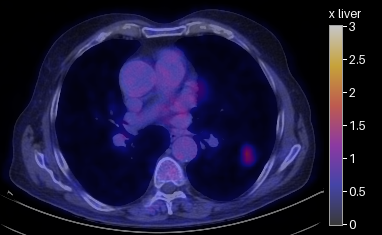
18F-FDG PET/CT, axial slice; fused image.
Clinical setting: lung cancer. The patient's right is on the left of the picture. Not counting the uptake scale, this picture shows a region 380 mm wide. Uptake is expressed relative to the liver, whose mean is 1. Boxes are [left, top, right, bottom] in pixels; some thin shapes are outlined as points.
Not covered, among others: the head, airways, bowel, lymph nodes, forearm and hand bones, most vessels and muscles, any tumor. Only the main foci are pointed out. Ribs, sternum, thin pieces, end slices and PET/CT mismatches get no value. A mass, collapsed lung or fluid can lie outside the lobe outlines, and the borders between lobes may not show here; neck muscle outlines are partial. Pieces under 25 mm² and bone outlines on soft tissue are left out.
Chest.
Left lower lobe, [187, 110, 275, 199] and [191, 127, 198, 131], mean uptake 0.2 times the liver's. Right lower lobe, [64, 127, 168, 204], mean uptake 0.2 times the liver's. The right middle lobe is at [57, 62, 125, 152], mean uptake 0.2 times the liver's. The left upper lobe is at [178, 36, 275, 132], mean uptake 0.2 times the liver's. Right upper lobe, [76, 40, 138, 67], mean uptake 0.1 times the liver's. Aorta, [121, 60, 154, 93] and [172, 136, 197, 161], mean uptake 0.8 times the liver's. Main pulmonary artery, [156, 52, 183, 90], mean uptake 0.8 times the liver's. Pulmonary artery at [137, 108, 153, 126] and [210, 138, 217, 145]. Left deep back muscles, [174, 201, 206, 214], mean uptake 0.4 times the liver's. The right deep back muscles are at [134, 201, 165, 216], mean uptake 0.6 times the liver's. Left scapula: [279, 145, 300, 170]. Right scapula: outline 36,151 42,154 44,165 52,172 54,178 69,187 69,190 54,181 49,172 37,163 35,159. Sternum: [141, 25, 185, 37]. The vertebrae (parts of two levels) are at [154, 158, 182, 187] and [144, 192, 184, 206] and [166, 202, 171, 213], mean uptake 0.8 times the liver's. Right ribs at [77, 38, 99, 55] and [51, 89, 59, 119] and [55, 151, 67, 177] and [84, 194, 114, 210]. Left ribs at [229, 36, 247, 49] and [261, 63, 274, 89] and [276, 113, 283, 136] and [251, 158, 273, 192].
There is a focus of increased uptake in the left lung field, in or next to the left lower lobe (peak uptake 1.5 times the liver's mean), at [245, 151, 248, 157].